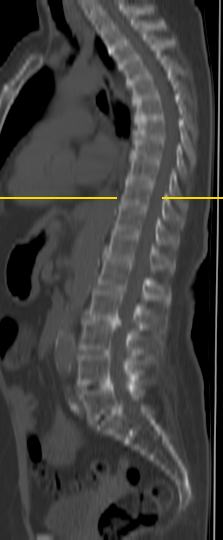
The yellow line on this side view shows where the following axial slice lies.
Level: T10.
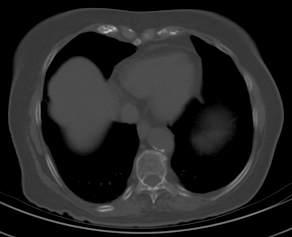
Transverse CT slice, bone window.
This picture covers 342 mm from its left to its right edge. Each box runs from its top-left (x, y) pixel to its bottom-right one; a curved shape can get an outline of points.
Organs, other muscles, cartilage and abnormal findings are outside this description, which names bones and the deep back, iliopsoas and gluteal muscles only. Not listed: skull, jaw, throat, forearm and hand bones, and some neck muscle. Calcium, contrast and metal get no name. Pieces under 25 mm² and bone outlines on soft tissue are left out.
Anatomy:
- Part of T9: (150, 192) to (157, 202)
- T10 vertebra: (135, 151) to (175, 195)
- Left 6th rib: (218, 45) to (232, 55)
- Left 7th rib: (244, 73) to (251, 91)
- Left 8th rib: (253, 108) to (256, 127)
- Left 9th rib: outline (250, 160) (251, 163) (242, 178) (227, 192) (212, 200) (212, 198) (221, 193) (242, 172)
- Left 10th rib: (173, 186) to (189, 196)
- Right 6th rib: (43, 51) to (55, 72)
- Right 7th rib: (36, 102) to (40, 125)
- Right 8th rib: (46, 155) to (60, 185)
- Right 9th rib: (98, 205) to (113, 211)
- Right 10th rib: (123, 186) to (133, 198)
- Sternum: (134, 38) to (141, 43)
- Left deep back muscles: (157, 194) to (196, 209)
- Right deep back muscles: (118, 196) to (149, 213)